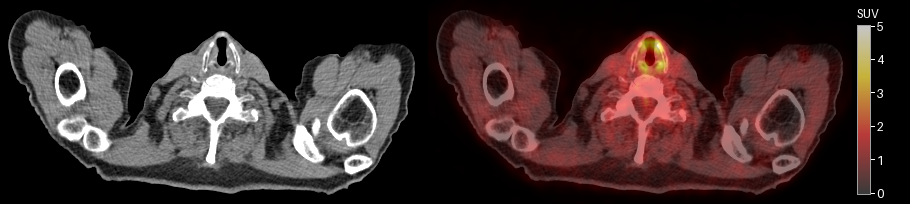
[18F]FDG PET/CT, axial slice; CT on the left, PET fused with CT on the right.
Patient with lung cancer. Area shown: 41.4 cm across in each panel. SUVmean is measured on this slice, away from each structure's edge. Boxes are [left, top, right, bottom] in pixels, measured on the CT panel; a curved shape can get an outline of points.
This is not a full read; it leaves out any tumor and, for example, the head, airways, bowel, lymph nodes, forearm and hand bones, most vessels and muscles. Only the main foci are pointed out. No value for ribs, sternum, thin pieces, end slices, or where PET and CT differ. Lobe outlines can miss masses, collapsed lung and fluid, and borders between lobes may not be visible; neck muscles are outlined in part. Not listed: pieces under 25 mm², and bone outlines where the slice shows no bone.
Lower neck.
| Structure | Location | Uptake |
|---|---|---|
| left paraspinal muscles (part) | [221, 134, 247, 160] | mean SUV 0.9 |
| right paraspinal muscles (part) | [176, 123, 206, 156] | mean SUV 1.0 |
| left clavicle | [294, 126, 324, 163] | mean SUV 0.7 |
| right clavicle | [83, 125, 108, 150] | mean SUV 0.8 |
| left humerus | [327, 88, 376, 147] | mean SUV 0.4 |
| right humerus | [55, 61, 84, 105] | mean SUV 0.5 |
| left scapula | [345, 153, 371, 173] and [313, 121, 319, 133] | mean SUV 0.5 |
| right scapula | [59, 115, 86, 139] | mean SUV 0.7 |
| vertebrae (parts of three levels) | [207, 75, 230, 85] and outline 204,83 216,89 233,84 236,97 253,97 241,103 235,116 225,117 223,122 213,125 203,114 188,108 189,97 181,96 184,90 198,94 and [173, 107, 195, 120] and [236, 109, 257, 122] and [207, 126, 218, 162] | - |
There is a focus of increased uptake in the lower neck, near the midline, in front of the spine (SUV up to 4.6 here), at [212, 40, 235, 53].